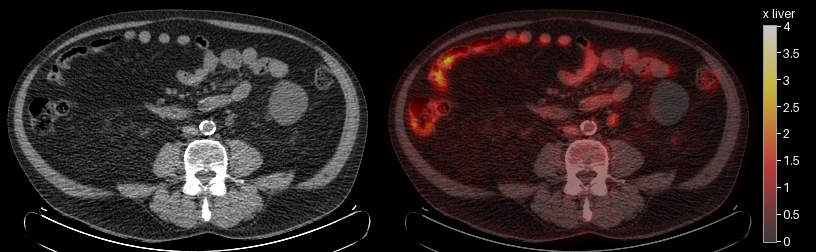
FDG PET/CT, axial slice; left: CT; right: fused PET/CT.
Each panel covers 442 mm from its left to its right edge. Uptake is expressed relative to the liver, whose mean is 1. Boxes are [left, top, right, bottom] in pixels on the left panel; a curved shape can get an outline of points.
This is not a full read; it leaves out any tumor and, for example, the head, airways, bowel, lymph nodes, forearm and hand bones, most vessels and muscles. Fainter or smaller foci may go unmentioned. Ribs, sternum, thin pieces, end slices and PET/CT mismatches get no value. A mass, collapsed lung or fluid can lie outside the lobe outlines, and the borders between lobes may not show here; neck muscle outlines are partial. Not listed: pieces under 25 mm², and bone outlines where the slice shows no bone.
The slice passes through the abdomen.
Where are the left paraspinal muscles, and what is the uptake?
At [212, 186, 259, 225]; about 0.3 x liver.
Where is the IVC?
At [182, 125, 198, 134].
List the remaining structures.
Vertebrae (parts of two levels): [183, 140, 229, 194] and [231, 178, 242, 182] and [190, 184, 198, 194] and [210, 184, 220, 194] and [202, 202, 209, 220]; about 0.6 x liver
Right paraspinal muscles: [152, 191, 199, 225]; about 0.3 x liver
Right psoas muscle: [156, 144, 180, 177]; about 0.3 x liver
Left psoas muscle: [229, 140, 259, 175]; about 0.3 x liver
Aorta: [200, 121, 214, 132]
There is increased uptake outside the named organs at [61, 55, 72, 63] and [54, 71, 61, 83] (highest among them: up to 2.7 x liver).